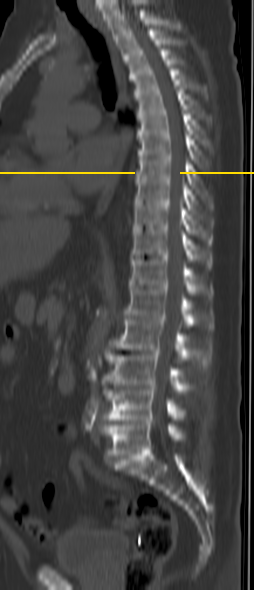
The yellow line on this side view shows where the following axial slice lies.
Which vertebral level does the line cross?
The line crosses the T8 vertebral body.
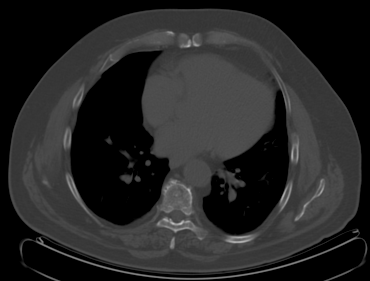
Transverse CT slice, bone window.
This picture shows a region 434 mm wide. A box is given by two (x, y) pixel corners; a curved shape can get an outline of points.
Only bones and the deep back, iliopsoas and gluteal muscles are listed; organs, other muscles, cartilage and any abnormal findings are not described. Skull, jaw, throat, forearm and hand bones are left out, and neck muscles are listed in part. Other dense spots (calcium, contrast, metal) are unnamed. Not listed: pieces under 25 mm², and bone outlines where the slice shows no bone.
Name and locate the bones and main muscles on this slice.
Part of T7 at (170, 237)-(174, 248). T8 vertebra: (162, 184)-(191, 215) and (156, 218)-(205, 239). The left 5th rib is at (275, 73)-(290, 113). The left 6th rib is at (291, 141)-(298, 164). Left 7th rib at (279, 183)-(291, 212). Left 8th rib: (224, 235)-(254, 243). Right 5th rib: (100, 56)-(114, 72). The right 6th rib is at (73, 87)-(82, 108). Right 7th rib: (64, 129)-(70, 150). Right 8th rib at (66, 175)-(97, 222). Sternum: (179, 34)-(200, 47). Left scapula: (295, 180)-(324, 220). The right scapula is at (43, 179)-(47, 184). The left deep back muscles are at (178, 233)-(220, 252). Right deep back muscles at (130, 229)-(169, 249).